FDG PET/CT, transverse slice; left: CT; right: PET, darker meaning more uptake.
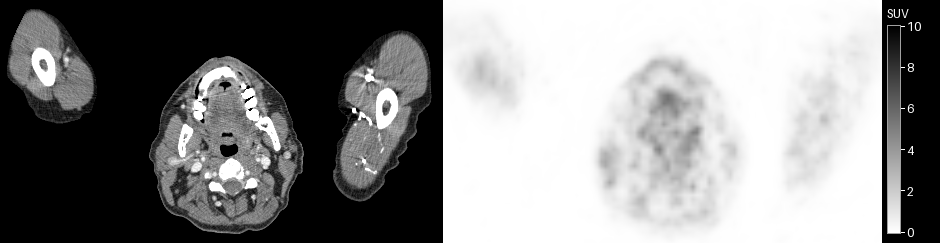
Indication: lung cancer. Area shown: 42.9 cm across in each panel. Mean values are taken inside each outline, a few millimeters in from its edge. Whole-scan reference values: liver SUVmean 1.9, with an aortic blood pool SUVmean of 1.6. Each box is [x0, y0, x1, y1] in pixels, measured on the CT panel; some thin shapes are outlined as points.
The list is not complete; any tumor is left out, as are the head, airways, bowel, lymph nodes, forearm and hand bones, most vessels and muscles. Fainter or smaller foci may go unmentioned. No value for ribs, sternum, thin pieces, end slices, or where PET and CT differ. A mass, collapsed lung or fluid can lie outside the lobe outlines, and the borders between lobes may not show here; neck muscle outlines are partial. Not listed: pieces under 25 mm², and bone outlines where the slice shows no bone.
Level of the upper cervical spine.
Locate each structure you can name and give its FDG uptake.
[{"structure": "left humerus", "location": "[376, 89, 397, 130]", "uptake": "SUVmean about 1.4"}, {"structure": "right humerus", "location": "[32, 48, 55, 87]", "uptake": "SUVmean about 1.8"}, {"structure": "cervical vertebrae (parts of two levels)", "location": "[220, 159, 239, 175] and [237, 172, 242, 178] and [248, 179, 256, 186] and [246, 182, 253, 188] and [211, 184, 224, 191]"}]
Increased uptake at the level of the upper neck, near the midline, next to the spine covers [194, 87, 258, 183] (peak SUV 5.5 in this picture). A focus of increased uptake lies at the level of the upper neck, over 4 cm in front of the spine, near the midline, at [226, 64, 239, 74]; peak SUV 3.5 in this picture. Focal uptake at the level of the upper neck, far right of the midline, at [158, 151, 168, 168]: peak SUV 3.3 in this picture. A focus of increased uptake lies at the level of the upper neck, far right of the midline, at [164, 178, 170, 185]; peak SUV 3.2 in this picture. A focus of increased uptake lies at the level of the upper neck, over 4 cm in front of the spine, at [206, 61, 218, 67]; peak SUV 2.9 in this picture. A focus of increased uptake lies at the level of the upper neck, over 4 cm in front of the spine, at [244, 77, 250, 84]; peak SUV 2.8 in this picture.